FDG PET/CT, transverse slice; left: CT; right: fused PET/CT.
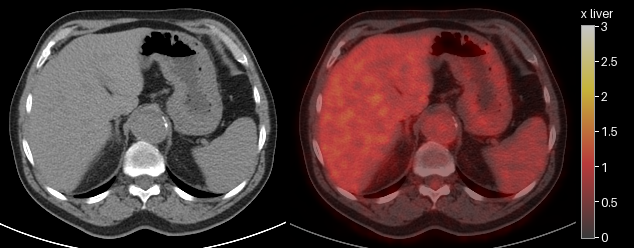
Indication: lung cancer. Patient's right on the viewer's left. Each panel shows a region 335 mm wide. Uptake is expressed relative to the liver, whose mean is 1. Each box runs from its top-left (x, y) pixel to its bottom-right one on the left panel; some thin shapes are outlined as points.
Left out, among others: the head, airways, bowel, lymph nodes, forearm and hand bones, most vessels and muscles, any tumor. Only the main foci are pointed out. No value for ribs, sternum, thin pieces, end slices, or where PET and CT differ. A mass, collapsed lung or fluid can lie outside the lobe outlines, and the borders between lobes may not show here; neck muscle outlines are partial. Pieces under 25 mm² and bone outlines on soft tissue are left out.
Lower chest and upper abdomen.
Structures:
Right adrenal gland: (110, 119) to (119, 140)
Liver: (29, 27) to (151, 191); mean uptake on this slice 1.0 times the whole liver's mean
Left lower lobe: outline (170, 175) (192, 189) (208, 192) (213, 195) (197, 197) (196, 195) (188, 193) (175, 183)
Right lower lobe: (78, 180) to (113, 197)
Spleen: (192, 117) to (256, 191); mean uptake 0.7 times the liver's
Stomach: (138, 30) to (222, 134); mean uptake 0.6 times the liver's
Aorta: (131, 111) to (167, 143); mean uptake 0.8 times the liver's
Inferior vena cava: (110, 111) to (121, 118)
Left deep back muscles: (149, 195) to (204, 221); mean uptake 0.3 times the liver's
Right deep back muscles: (83, 196) to (138, 222); mean uptake 0.3 times the liver's
Vertebra: (127, 165) to (163, 176) and (131, 187) to (158, 202)
Right ribs: (27, 95) to (31, 112) and (23, 141) to (32, 164) and (47, 188) to (65, 199) and (87, 192) to (108, 203)
Left ribs: (254, 87) to (259, 102) and (259, 127) to (265, 149) and (224, 182) to (245, 198) and (175, 188) to (194, 200)